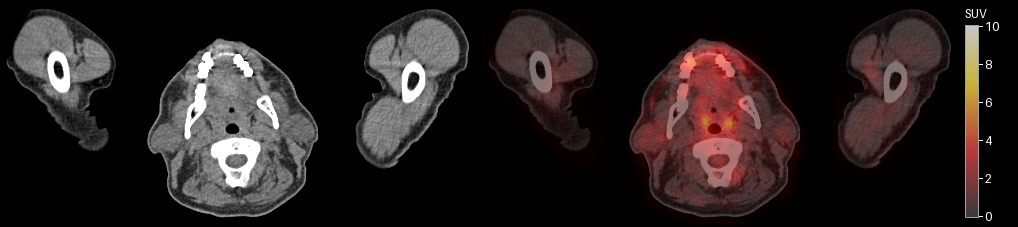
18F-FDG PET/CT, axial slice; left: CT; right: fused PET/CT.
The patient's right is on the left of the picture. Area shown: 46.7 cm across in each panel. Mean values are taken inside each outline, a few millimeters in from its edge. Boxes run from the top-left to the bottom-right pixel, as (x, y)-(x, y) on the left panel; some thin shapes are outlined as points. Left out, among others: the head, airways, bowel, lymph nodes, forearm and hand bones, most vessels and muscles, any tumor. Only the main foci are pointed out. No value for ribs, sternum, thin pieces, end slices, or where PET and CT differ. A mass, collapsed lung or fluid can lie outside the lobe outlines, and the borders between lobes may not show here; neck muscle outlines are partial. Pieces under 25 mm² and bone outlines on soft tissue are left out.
Level of the upper cervical spine.
Outlined structures:
- Left humerus: (402, 60)-(424, 103); SUVmean about 0.5
- Right humerus: (48, 50)-(69, 93); SUVmean about 0.5
- Cervical vertebra: (212, 138)-(259, 186); SUVmean about 2.0
There is a focus of increased uptake at the level of the upper neck, near the midline, next to the spine (peak SUV 5.6 in this picture), at (214, 96)-(261, 141). Increased uptake at the level of the upper neck, over 4 cm in front of the spine, near the midline covers (199, 46)-(264, 93) (peak SUV 5.0 in this picture). Focal uptake at the level of the upper neck, left of the midline, next to the spine, at (250, 172)-(257, 178): peak SUV 3.0 in this picture. There is a focus of increased uptake at the level of the upper neck, over 4 cm in front of the spine, right of the midline (peak SUV 2.9 in this picture), at (200, 86)-(203, 94).